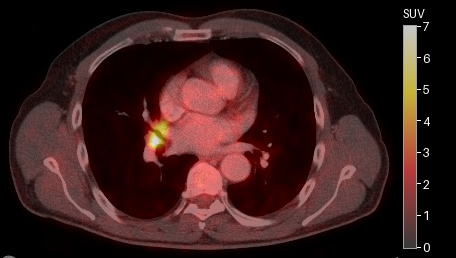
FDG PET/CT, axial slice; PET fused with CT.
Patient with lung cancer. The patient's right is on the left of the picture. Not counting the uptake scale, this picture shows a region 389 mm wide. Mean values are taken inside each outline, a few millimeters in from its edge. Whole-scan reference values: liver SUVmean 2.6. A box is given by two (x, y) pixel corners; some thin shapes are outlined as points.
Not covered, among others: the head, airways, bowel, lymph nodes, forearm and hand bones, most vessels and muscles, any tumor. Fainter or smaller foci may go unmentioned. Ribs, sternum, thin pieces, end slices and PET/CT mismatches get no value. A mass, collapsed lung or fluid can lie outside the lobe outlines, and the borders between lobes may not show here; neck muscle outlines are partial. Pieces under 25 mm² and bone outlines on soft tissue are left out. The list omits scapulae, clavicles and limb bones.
Chest.
On this slice:
- Left lower lobe: (227, 126)-(314, 215); SUVmean 0.7, well below the liver
- Right lower lobe: (87, 136)-(197, 218); SUVmean 0.6, well below the liver
- Right middle lobe: (83, 59)-(174, 142); SUVmean 0.4, well below the liver
- Left upper lobe: (210, 39)-(314, 141); SUVmean 0.4, well below the liver
- Right upper lobe: (104, 43)-(209, 71)
- Myocardium: (238, 91)-(254, 108)
- Left atrium: (176, 116)-(234, 151); SUVmean 2.0, below the liver
- Right atrium: (158, 76)-(182, 119); SUVmean 1.7, below the liver
- Right ventricle: (198, 57)-(242, 95); SUVmean 1.6, below the liver
- Aorta: (181, 82)-(222, 113) and (220, 152)-(249, 181); SUVmean 1.9, below the liver
- Left deep back muscles: (209, 216)-(242, 235); SUVmean 0.9
- Right deep back muscles: (167, 216)-(197, 235); SUVmean 0.9
- Sternum: (174, 29)-(210, 41)
- Vertebrae (parts of two levels): (186, 163)-(222, 196) and (210, 200)-(222, 207) and (184, 206)-(223, 219); SUVmean 2.3
- Right ribs: (89, 38)-(132, 72) and (72, 105)-(80, 128) and (78, 144)-(88, 171) and (93, 189)-(119, 221) and (174, 192)-(186, 214)
- Left ribs: (270, 37)-(302, 62) and (313, 99)-(323, 127) and (313, 145)-(323, 167) and (298, 180)-(314, 205) and outline (222, 192) (226, 193) (228, 203) (237, 211) (253, 219) (268, 222) (259, 225) (241, 224) (226, 208) (221, 199)
Focal uptake in the chest, right of the midline, next to the right middle lobe, at (148, 121)-(168, 148): peak above SUV 7, the top of the scale.